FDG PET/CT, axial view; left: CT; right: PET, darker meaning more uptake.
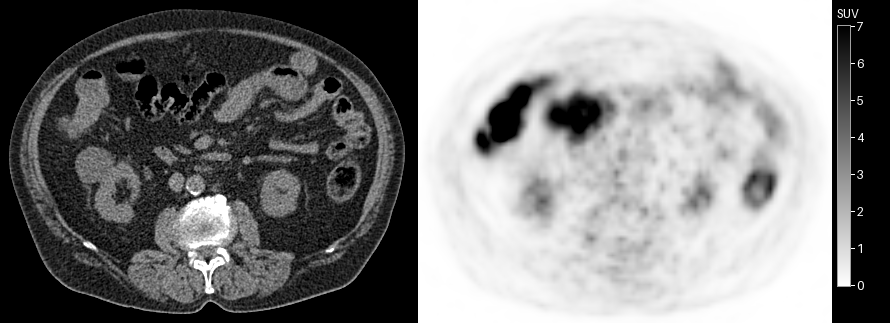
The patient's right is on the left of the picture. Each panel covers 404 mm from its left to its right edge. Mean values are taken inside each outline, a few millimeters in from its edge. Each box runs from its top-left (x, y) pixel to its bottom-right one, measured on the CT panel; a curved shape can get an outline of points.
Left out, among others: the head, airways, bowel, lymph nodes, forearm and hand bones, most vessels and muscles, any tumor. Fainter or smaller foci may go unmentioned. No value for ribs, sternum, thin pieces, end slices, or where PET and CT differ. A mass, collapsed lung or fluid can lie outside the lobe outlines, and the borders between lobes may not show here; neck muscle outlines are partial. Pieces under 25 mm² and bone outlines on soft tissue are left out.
Abdominal level.
The left kidney is at (260, 169) to (299, 216), mean SUV 2.6. The right kidney is at (95, 163) to (139, 222), mean SUV 2.1. The aorta is at (186, 175) to (204, 194), mean SUV 2.1. The IVC is at (168, 172) to (184, 191), mean SUV 1.6. Left paraspinal muscles, (215, 257) to (285, 297), mean SUV 0.8. Right paraspinal muscles, (132, 264) to (201, 300), mean SUV 0.8. Left psoas muscle (232, 201) to (258, 245): mean SUV 1.2. Right psoas muscle, (155, 209) to (174, 249), mean SUV 1.4. Vertebrae (parts of two levels), (183, 198) to (230, 225) and (208, 230) to (227, 239) and (192, 241) to (208, 246) and (217, 247) to (230, 260) and (188, 252) to (196, 262) and outline (217, 257) (221, 257) (224, 263) (214, 267) (210, 275) (210, 285) (213, 291) (206, 293) (205, 275) (195, 268) (194, 261) (204, 261) (208, 264), mean SUV 1.8. The right rib is at (83, 241) to (94, 248).
On PET there is increased uptake at (121, 199) to (127, 203), in or next to the right kidney (SUV up to 4.6 here).
There is also increased uptake at (128, 92) to (194, 142) and (326, 171) to (356, 197) (brightest of these: peak above the display maximum of SUV 7), outside the named organs. Uptake is also increased at (57, 78) to (131, 154) (peak above the display maximum of SUV 7).